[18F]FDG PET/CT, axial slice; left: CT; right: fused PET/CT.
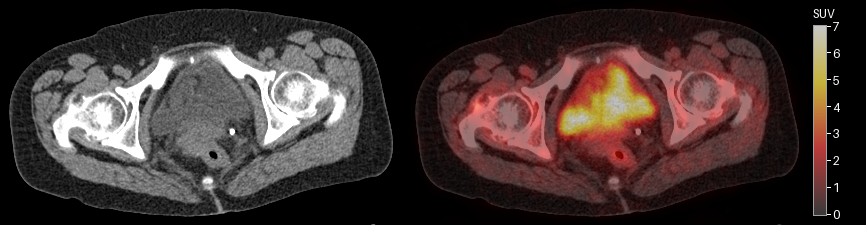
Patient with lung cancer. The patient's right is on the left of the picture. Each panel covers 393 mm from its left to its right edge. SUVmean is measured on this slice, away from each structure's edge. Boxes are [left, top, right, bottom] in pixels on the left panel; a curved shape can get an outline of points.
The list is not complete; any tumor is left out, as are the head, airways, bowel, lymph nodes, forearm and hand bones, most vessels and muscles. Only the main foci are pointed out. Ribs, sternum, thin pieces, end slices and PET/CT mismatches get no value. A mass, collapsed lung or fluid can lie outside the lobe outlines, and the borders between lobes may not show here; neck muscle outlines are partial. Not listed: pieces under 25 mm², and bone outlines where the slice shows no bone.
The slice passes through the pelvis.
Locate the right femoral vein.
At [121, 69, 131, 77].
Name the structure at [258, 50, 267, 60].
Left femoral vein.
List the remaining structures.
Right hip bone around the acetabulum: outline 161,56 182,60 166,75 162,86 151,86 140,95 137,140 143,159 123,149 103,145 100,138 116,132 131,117 132,104 126,103 117,87 128,89 143,81 154,71; SUVmean about 1.6
Right femur: [52, 91, 126, 148]; SUVmean about 1.2
Coccyx or lowest sacrum: [203, 176, 213, 188]
Right gluteus maximus: [55, 150, 191, 200]; SUVmean about 0.8
Left femoral artery: [266, 47, 274, 57]
Left iliopsoas: [280, 46, 311, 68]; SUVmean about 1.0
Urinary bladder: [162, 63, 245, 113]; peak over SUV 7, where the scale ends
Left gluteus maximus: outline 344,121 353,121 356,126 353,145 345,154 283,175 246,194 234,194 229,188 232,178 249,164; SUVmean about 0.8
Left femur: [271, 71, 345, 123]; SUVmean about 1.1
Right gluteus medius: [37, 109, 53, 135]
Left hip bone: outline 223,49 230,50 247,66 261,72 274,72 268,81 268,97 284,110 296,113 299,122 263,145 268,116 254,76 235,77 213,58 203,58 207,50; SUVmean about 1.6
Right iliopsoas: [84, 67, 108, 86]; SUVmean about 0.9
Right femoral artery: [114, 66, 122, 74]
Increased uptake in or close to the urinary bladder lies at [154, 68, 246, 133]; peak over SUV 7, where the scale ends.